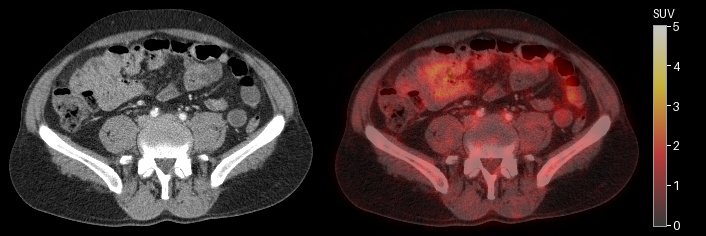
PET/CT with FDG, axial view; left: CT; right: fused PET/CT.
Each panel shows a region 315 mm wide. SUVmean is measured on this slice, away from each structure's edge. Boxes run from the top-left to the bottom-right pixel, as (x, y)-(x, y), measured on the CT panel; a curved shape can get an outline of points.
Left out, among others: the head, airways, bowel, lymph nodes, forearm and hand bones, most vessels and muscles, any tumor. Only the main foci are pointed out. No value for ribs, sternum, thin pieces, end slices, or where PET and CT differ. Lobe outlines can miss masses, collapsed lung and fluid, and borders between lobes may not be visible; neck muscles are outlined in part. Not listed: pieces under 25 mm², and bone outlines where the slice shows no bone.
Level of the iliac crests.
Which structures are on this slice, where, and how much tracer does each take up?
| Structure | Location | Uptake |
|---|---|---|
| left common iliac artery | (178, 112)-(187, 120) | - |
| right common iliac artery | (151, 107)-(159, 116) | - |
| left common iliac vein | (154, 113)-(176, 122) | - |
| right common iliac vein | (138, 115)-(151, 126) | - |
| left deep back muscles | (172, 178)-(211, 214) | SUVmean 0.7 |
| right deep back muscles | (123, 175)-(159, 216) | SUVmean 0.7 |
| left gluteus medius | outline (274, 141) (276, 148) (262, 165) (240, 176) (231, 176) (232, 170) (241, 161) | SUVmean 0.5 |
| right gluteus medius | outline (46, 149) (56, 150) (87, 166) (102, 180) (102, 185) (92, 185) (64, 172) (49, 159) | SUVmean 0.6 |
| left psoas | (191, 113)-(223, 149) | SUVmean 1.0 |
| right psoas | (100, 117)-(136, 151) | SUVmean 0.9 |
| right iliacus | (67, 140)-(103, 159) | - |
| left ilium | outline (277, 113) (284, 117) (284, 126) (276, 136) (232, 166) (219, 185) (211, 186) (215, 167) (253, 141) | SUVmean 1.2 |
| right ilium | outline (40, 124) (56, 133) (64, 143) (111, 167) (122, 184) (119, 194) (112, 191) (90, 166) (49, 145) (38, 132) | SUVmean 1.1 |
| vertebrae (parts of two levels) | (138, 143)-(190, 199) and (120, 155)-(133, 163) and (198, 155)-(207, 160) and (177, 169)-(182, 176) | - |